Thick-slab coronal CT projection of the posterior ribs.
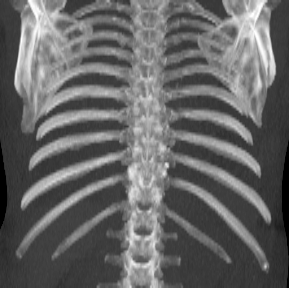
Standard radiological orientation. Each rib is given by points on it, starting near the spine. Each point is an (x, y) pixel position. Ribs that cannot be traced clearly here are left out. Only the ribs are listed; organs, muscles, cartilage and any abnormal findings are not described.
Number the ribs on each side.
Right 2nd rib: (121, 7) (79, 13)
Right 3rd rib: (120, 22) (99, 19)
Right 4th rib: (120, 38) (99, 35)
Right 5th rib: (120, 53) (99, 51)
Right 6th rib: (118, 71) (97, 67) (76, 73)
Right 7th rib: (116, 92) (96, 90) (75, 92)
Right 8th rib: (117, 114) (97, 114) (76, 117)
Right 9th rib: (118, 135) (97, 136) (77, 142)
Right 10th rib: (118, 154) (98, 162) (76, 171)
Right 11th rib: (117, 178) (95, 187) (74, 198)
Right 12th rib: (115, 208) (93, 221) (72, 238)
Left 2nd rib: (219, 21)
Left 3rd rib: (178, 22) (199, 25)
Left 4th rib: (178, 38) (198, 37)
Left 5th rib: (178, 57) (199, 53)
Left 6th rib: (176, 73) (197, 68)
Left 7th rib: (175, 93) (196, 91) (216, 92)
Left 8th rib: (176, 114) (197, 115) (217, 118)
Left 9th rib: (177, 134) (197, 139) (218, 146)
Left 10th rib: (177, 157) (197, 165) (217, 174)
Left 11th rib: (175, 182) (195, 190) (215, 205)
Left 12th rib: (173, 214) (193, 230) (213, 245)